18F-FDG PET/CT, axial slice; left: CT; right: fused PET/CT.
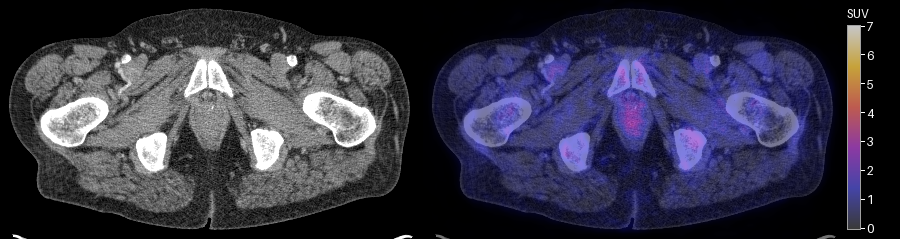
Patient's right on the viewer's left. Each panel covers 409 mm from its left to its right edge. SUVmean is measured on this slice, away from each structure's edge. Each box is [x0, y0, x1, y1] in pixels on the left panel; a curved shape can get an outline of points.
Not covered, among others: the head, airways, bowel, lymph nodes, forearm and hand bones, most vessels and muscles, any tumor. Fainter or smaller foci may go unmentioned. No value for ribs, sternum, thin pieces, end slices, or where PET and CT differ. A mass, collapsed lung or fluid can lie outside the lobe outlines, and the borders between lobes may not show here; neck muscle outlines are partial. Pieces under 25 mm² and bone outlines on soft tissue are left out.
Pelvis.
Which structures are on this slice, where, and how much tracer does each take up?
[{"structure": "left femoral artery", "location": "[288, 55, 296, 64]"}, {"structure": "left femoral vein", "location": "[272, 55, 285, 68]"}, {"structure": "left gluteus maximus", "location": "[234, 150, 371, 208]", "uptake": "SUVmean 0.7"}, {"structure": "right gluteus maximus", "location": "[68, 153, 190, 209]", "uptake": "SUVmean 0.6"}, {"structure": "left iliopsoas", "location": "[308, 62, 334, 86]", "uptake": "SUVmean 1.1"}, {"structure": "right iliopsoas", "location": "[86, 72, 110, 92]", "uptake": "SUVmean 1.0"}, {"structure": "left ischium", "location": "[251, 129, 282, 169]", "uptake": "SUVmean 1.7"}, {"structure": "left pubic body", "location": "[208, 59, 231, 95]", "uptake": "SUVmean 1.8"}, {"structure": "right ischium", "location": "[137, 132, 167, 171]", "uptake": "SUVmean 1.6"}, {"structure": "right pubic body", "location": "[185, 59, 205, 97]", "uptake": "SUVmean 1.9"}, {"structure": "left femur", "location": "[301, 91, 375, 146]", "uptake": "SUVmean 0.9"}, {"structure": "right femur", "location": "[41, 97, 108, 146]", "uptake": "SUVmean 1.1"}]